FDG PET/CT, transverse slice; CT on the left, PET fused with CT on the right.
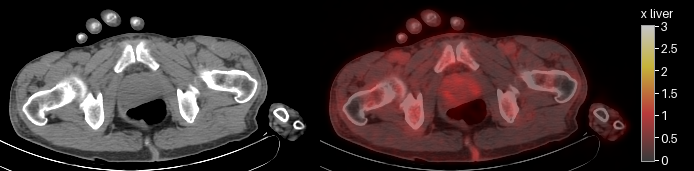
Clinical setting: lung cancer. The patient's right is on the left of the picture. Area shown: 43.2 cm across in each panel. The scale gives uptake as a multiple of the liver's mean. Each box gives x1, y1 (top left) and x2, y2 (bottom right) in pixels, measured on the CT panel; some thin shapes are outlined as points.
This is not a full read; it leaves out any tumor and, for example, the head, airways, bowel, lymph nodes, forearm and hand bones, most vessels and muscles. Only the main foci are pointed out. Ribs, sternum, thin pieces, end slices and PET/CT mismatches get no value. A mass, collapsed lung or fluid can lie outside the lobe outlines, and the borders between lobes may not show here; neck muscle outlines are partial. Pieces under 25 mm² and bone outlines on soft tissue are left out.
The slice passes through the pelvis.
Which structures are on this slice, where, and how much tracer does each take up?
On this slice:
Left femoral artery: x1=187 y1=43 x2=194 y2=51
Right femoral artery: x1=70 y1=53 x2=78 y2=60
Right femoral vein: x1=79 y1=53 x2=87 y2=59
Left gluteus maximus: x1=157 y1=106 x2=246 y2=148; mean uptake 0.3 times the liver's
Right gluteus maximus: x1=35 y1=125 x2=138 y2=150; mean uptake 0.3 times the liver's
Left iliopsoas: x1=197 y1=49 x2=222 y2=65; mean uptake 0.3 times the liver's
Right iliopsoas: x1=47 y1=59 x2=71 y2=78; mean uptake 0.4 times the liver's
Left ischium: x1=177 y1=88 x2=198 y2=122; mean uptake 0.6 times the liver's
Left pubic bone: x1=136 y1=42 x2=158 y2=69; mean uptake 0.7 times the liver's
Right ischium: x1=81 y1=94 x2=103 y2=129; mean uptake 0.8 times the liver's
Right pubic bone: x1=114 y1=44 x2=133 y2=72; mean uptake 0.8 times the liver's
Left femur: x1=200 y1=69 x2=257 y2=102; mean uptake 0.3 times the liver's
Right femur: x1=23 y1=76 x2=86 y2=125; mean uptake 0.4 times the liver's